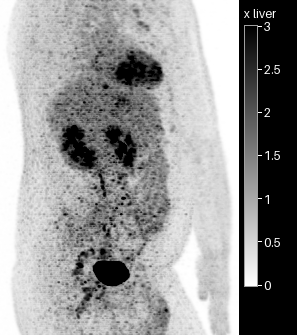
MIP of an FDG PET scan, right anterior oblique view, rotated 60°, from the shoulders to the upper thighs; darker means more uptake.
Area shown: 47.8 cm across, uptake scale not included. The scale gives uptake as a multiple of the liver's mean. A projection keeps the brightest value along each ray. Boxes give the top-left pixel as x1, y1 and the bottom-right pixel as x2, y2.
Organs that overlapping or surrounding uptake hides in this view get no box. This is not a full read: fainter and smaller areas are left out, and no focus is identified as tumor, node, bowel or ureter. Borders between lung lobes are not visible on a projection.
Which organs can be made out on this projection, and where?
[{"structure": "heart", "location": "x1=85 y1=39 x2=165 y2=98", "uptake": "peak above 3 times the liver's mean, the top of the scale"}, {"structure": "left kidney", "location": "x1=98 y1=116 x2=143 y2=173", "uptake": "peak above 3 times the liver's mean, the top of the scale"}, {"structure": "right kidney", "location": "x1=56 y1=117 x2=108 y2=176", "uptake": "peak above 3 times the liver's mean, the top of the scale"}, {"structure": "urinary bladder", "location": "x1=90 y1=247 x2=131 y2=291", "uptake": "peak above 3 times the liver's mean, the top of the scale"}]
Focal uptake in the lower chest or upper abdomen, left of the midline, at x1=101 y1=83 x2=109 y2=89: peak above 3 times the liver's mean, the top of the scale. There is a focus of increased uptake in the region below the hip bones, near the midline (peak uptake 2.8 times the liver's mean), at x1=74 y1=306 x2=85 y2=319. Focal uptake over the spine, at x1=98 y1=168 x2=105 y2=174: peak uptake 2.7 times the liver's mean. A focus of increased uptake lies at the level of the chest, 14 cm left of the midline, at x1=136 y1=20 x2=150 y2=31; peak uptake 2.1 times the liver's mean. Focal uptake in the lower neck or upper chest, left of the midline, at x1=131 y1=8 x2=139 y2=14: peak uptake 1.9 times the liver's mean.
Further areas of uptake project over the abdomen or pelvis at x1=71 y1=250 x2=88 y2=275, x1=81 y1=286 x2=96 y2=301, x1=97 y1=173 x2=105 y2=189, x1=94 y1=289 x2=105 y2=300, x1=86 y1=247 x2=95 y2=255 and x1=100 y1=222 x2=107 y2=232; brightest of these: peak above 3 times the liver's mean, the top of the scale.